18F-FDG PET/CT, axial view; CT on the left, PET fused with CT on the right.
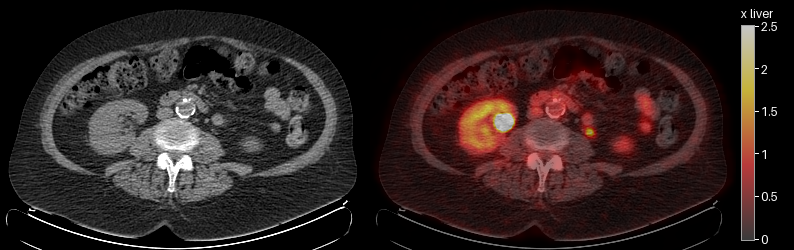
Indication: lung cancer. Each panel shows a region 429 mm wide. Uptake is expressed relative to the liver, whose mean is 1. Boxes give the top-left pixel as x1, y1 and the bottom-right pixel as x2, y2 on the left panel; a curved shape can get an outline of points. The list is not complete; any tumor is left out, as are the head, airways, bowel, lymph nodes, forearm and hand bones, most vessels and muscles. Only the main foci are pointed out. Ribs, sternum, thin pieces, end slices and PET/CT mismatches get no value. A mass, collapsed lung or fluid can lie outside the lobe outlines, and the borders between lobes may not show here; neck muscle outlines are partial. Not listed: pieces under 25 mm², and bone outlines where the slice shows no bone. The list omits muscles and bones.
Abdomen.
Left kidney at x1=242 y1=136 x2=262 y2=152. Right kidney, x1=89 y1=99 x2=146 y2=154, mean uptake 1.3 times the liver's. Aorta x1=176 y1=99 x2=195 y2=117: mean uptake 0.7 times the liver's. Inferior vena cava: x1=156 y1=107 x2=172 y2=119.
Increased uptake in or close to the right kidney lies at x1=124 y1=113 x2=143 y2=131; peak over 2.5 x liver, where the scale ends.